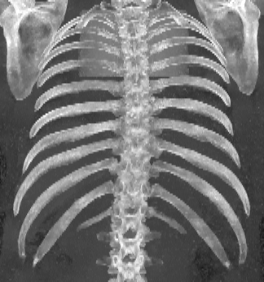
Thick-slab coronal CT projection of the posterior ribs.
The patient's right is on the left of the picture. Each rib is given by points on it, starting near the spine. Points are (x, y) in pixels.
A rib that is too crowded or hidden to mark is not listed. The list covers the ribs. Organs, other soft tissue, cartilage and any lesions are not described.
Right 1st rib: (101, 9)
Left 1st rib: (160, 8) (180, 20)
Right 2nd rib: (102, 18)
Left 2nd rib: (160, 17) (202, 26)
Right 3rd rib: (103, 32)
Left 3rd rib: (161, 28)
Right 4th rib: (105, 47) (84, 44) (63, 48)
Left 4th rib: (163, 44) (183, 40) (204, 44)
Right 5th rib: (106, 64) (85, 62) (64, 66)
Left 5th rib: (164, 63) (185, 60) (206, 62)
Right 6th rib: (107, 85) (86, 86) (65, 88)
Left 6th rib: (165, 83) (186, 81) (207, 85)
Right 7th rib: (107, 105) (86, 107) (66, 111)
Left 7th rib: (165, 102) (186, 104) (207, 110)
Right 8th rib: (107, 126) (86, 130) (65, 135)
Left 8th rib: (166, 122) (186, 128) (207, 135)
Right 9th rib: (106, 143) (85, 150) (63, 159)
Left 9th rib: (165, 145) (185, 153) (205, 163)
Right 10th rib: (105, 164) (83, 173) (61, 185)
Left 10th rib: (163, 166) (183, 174) (202, 187)
Right 11th rib: (102, 189) (80, 204) (57, 229)
Left 11th rib: (160, 192) (180, 205) (199, 226)
Right 12th rib: (100, 217) (78, 228)
Left 12th rib: (158, 215) (178, 227)